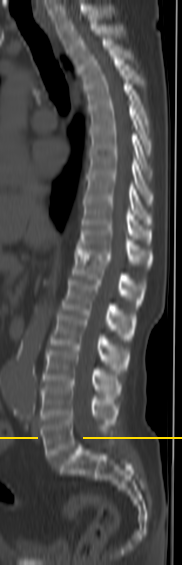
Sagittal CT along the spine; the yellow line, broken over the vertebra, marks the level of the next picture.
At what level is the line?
The slice is at L5.
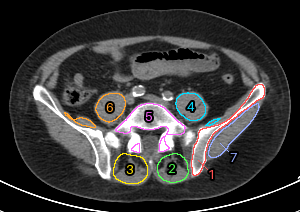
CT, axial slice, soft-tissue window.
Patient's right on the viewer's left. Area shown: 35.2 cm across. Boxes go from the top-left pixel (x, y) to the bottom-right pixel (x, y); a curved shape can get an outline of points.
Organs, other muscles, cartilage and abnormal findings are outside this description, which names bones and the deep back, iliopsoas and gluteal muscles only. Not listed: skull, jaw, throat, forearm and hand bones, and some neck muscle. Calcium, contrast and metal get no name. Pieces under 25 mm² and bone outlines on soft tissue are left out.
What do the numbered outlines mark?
1: left ilium
2: left deep back muscles
3: right deep back muscles
4: left psoas and iliacus
5: L5 vertebra
6: right psoas and iliacus
7: left gluteus medius
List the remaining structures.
Right ilium: outline (36, 86) (44, 88) (58, 110) (71, 121) (101, 133) (109, 155) (108, 178) (102, 177) (98, 172) (95, 165) (97, 158) (87, 137) (36, 99) (33, 93)
Sacrum: (105, 133) to (117, 146) and (186, 133) to (192, 142)
Right gluteus maximus: (81, 169) to (91, 174)
Right gluteus medius: outline (39, 104) (85, 139) (93, 152) (92, 160) (78, 156) (50, 133) (38, 112)